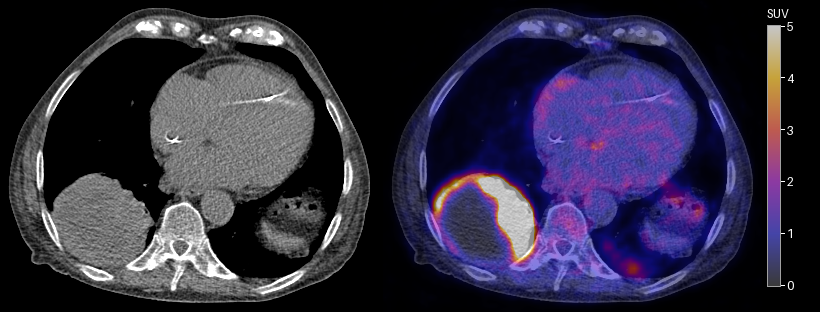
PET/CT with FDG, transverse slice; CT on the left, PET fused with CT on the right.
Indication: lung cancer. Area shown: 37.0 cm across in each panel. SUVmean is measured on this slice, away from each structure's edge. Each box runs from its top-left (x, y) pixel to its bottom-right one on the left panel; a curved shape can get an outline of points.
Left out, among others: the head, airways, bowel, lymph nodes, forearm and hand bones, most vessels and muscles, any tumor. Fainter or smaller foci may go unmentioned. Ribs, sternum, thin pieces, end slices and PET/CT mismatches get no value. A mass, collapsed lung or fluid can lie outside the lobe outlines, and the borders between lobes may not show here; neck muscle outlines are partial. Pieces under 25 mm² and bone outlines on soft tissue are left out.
Chest.
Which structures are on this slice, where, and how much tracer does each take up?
[{"structure": "left lower lobe", "location": "outline (274, 190) (272, 202) (266, 207) (255, 232) (259, 248) (268, 255) (283, 253) (285, 257) (297, 258) (307, 255) (311, 244) (319, 237) (321, 240) (309, 259) (298, 268) (265, 279) (272, 269) (268, 257) (243, 253) (234, 248) (228, 238) (220, 235) (216, 248) (224, 260) (222, 262) (214, 251) (210, 232) (226, 226) (238, 204) (269, 198) and (311, 190) to (338, 223)", "uptake": "SUVmean 0.5"}, {"structure": "right lower lobe", "location": "outline (150, 153) (159, 169) (153, 186) (165, 200) (157, 219) (142, 187) (118, 169) (111, 168)", "uptake": "SUVmean 0.5"}, {"structure": "right middle lobe", "location": "(44, 38) to (201, 199)", "uptake": "SUVmean 0.3"}, {"structure": "left upper lobe", "location": "outline (239, 44) (278, 47) (300, 61) (320, 92) (338, 133) (343, 169) (340, 194) (331, 194) (306, 183) (296, 185) (290, 180) (304, 166) (315, 146) (318, 104) (308, 95) (294, 72) (273, 60) (241, 51)", "uptake": "SUVmean 0.3"}, {"structure": "spleen", "location": "(274, 237) to (297, 245)"}, {"structure": "myocardium", "location": "outline (290, 89) (297, 92) (314, 113) (314, 125) (306, 148) (297, 165) (280, 182) (253, 185) (251, 176) (270, 172) (287, 157) (301, 134) (304, 110) (294, 100) (274, 100) (247, 122) (220, 126) (218, 123) (262, 96)", "uptake": "SUVmean 1.2"}, {"structure": "left atrium", "location": "(168, 144) to (249, 185)", "uptake": "SUVmean 1.2"}, {"structure": "right atrium", "location": "(150, 72) to (209, 152)", "uptake": "SUVmean 1.3"}, {"structure": "left ventricle", "location": "(216, 100) to (304, 177)", "uptake": "SUVmean 1.3"}, {"structure": "right ventricle", "location": "(199, 66) to (289, 125)", "uptake": "SUVmean 1.1"}, {"structure": "aorta", "location": "(201, 190) to (233, 226)", "uptake": "SUVmean 1.0"}, {"structure": "left deep back muscles", "location": "(181, 269) to (230, 292)", "uptake": "SUVmean 0.8"}, {"structure": "right deep back muscles", "location": "(128, 266) to (172, 286)", "uptake": "SUVmean 0.9"}, {"structure": "sternum", "location": "(201, 36) to (211, 42)"}, {"structure": "vertebrae (parts of two levels)", "location": "(150, 203) to (212, 276) and (171, 264) to (184, 289)", "uptake": "SUVmean 1.5"}, {"structure": "right ribs", "location": "outline (73, 73) (75, 73) (75, 79) (61, 96) (52, 114) (45, 115) (57, 90) and (37, 152) to (43, 189) and (42, 212) to (61, 249) and outline (156, 235) (159, 242) (145, 268) (128, 269) (127, 265) (150, 246) and (82, 266) to (112, 280)"}, {"structure": "left ribs", "location": "(327, 101) to (341, 131) and (342, 161) to (350, 194) and (322, 215) to (340, 248) and outline (205, 240) (216, 258) (235, 275) (235, 278) (230, 279) (214, 274) (211, 263) (202, 249) and outline (295, 272) (301, 272) (300, 276) (294, 282) (281, 288) (267, 292) (259, 292) (256, 289)"}]
Increased uptake in the chest, right of the midline, next to a right rib and the right lower lobe covers (50, 173) to (154, 261) (peak above SUV 5, the top of the scale). There is a focus of increased uptake in the chest, left of the midline (peak SUV 3.1 in this picture), at (245, 264) to (254, 273).